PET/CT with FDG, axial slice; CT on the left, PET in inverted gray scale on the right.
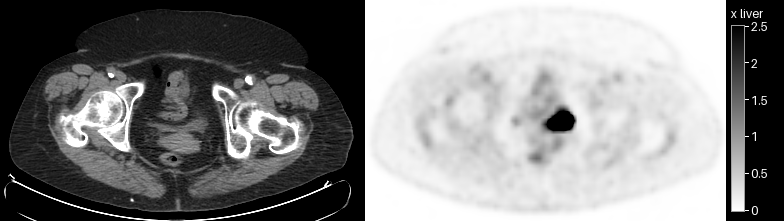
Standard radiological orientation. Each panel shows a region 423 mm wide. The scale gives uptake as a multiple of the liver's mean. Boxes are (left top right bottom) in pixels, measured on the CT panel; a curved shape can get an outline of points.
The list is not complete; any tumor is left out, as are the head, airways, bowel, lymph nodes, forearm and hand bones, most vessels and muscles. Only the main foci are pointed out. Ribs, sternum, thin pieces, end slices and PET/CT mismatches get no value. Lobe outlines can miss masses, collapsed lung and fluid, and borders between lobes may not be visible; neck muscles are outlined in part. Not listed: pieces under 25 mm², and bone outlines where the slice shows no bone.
Pelvis.
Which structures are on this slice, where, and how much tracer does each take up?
[{"structure": "urinary bladder", "location": "(188 118 206 130)"}, {"structure": "left femoral artery", "location": "(245 76 254 83)"}, {"structure": "right femoral artery", "location": "(107 68 115 77)"}, {"structure": "left femoral vein", "location": "(233 78 243 88)"}, {"structure": "right femoral vein", "location": "(116 72 126 82)"}, {"structure": "left gluteus maximus", "location": "(191 158 287 197)", "uptake": "mean uptake 0.3 times the liver's"}, {"structure": "right gluteus maximus", "location": "(63 146 161 196)", "uptake": "mean uptake 0.3 times the liver's"}, {"structure": "left iliopsoas", "location": "(250 82 275 111)", "uptake": "mean uptake 0.3 times the liver's"}, {"structure": "right iliopsoas", "location": "(89 73 109 86)", "uptake": "mean uptake 0.5 times the liver's"}, {"structure": "left acetabulum, superior pubic ramus and ischium", "location": "(213 85 252 158)", "uptake": "mean uptake 0.4 times the liver's"}, {"structure": "right acetabulum, superior pubic ramus and ischium", "location": "outline 129,83 141,83 143,89 132,103 127,125 129,149 124,151 115,147 98,131 115,122 126,111 124,102 118,98 115,90", "uptake": "mean uptake 0.5 times the liver's"}, {"structure": "left femur", "location": "(235 101 300 153)", "uptake": "mean uptake 0.2 times the liver's"}, {"structure": "right femur", "location": "(61 91 122 146)", "uptake": "mean uptake 0.3 times the liver's"}]